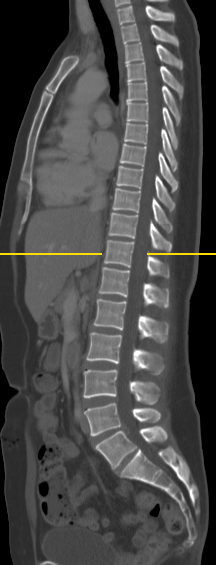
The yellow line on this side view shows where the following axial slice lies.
The line runs through the body of T12.
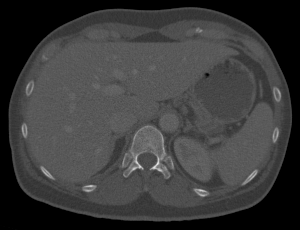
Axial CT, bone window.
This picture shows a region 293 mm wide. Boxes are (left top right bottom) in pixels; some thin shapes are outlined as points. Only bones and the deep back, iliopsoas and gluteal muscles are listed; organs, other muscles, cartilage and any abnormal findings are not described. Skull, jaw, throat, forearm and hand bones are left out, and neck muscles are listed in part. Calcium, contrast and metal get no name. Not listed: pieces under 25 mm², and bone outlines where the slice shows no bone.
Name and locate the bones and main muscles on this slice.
T12 vertebra: (123 125 170 178). Left 8th rib at (274 87 280 101). The left 9th rib is at (272 128 277 141). The left 10th rib is at (241 170 257 184). Left 11th rib at (194 188 208 196). Left 12th rib: (166 157 173 168). Right 8th rib: (26 80 33 95). Right 9th rib at (21 124 26 136). Right 10th rib: (40 167 54 179). The right 11th rib is at (83 185 96 190). The right 12th rib is at (122 154 129 166). Left deep back muscles at (151 177 196 206). Right deep back muscles: (94 174 142 201).